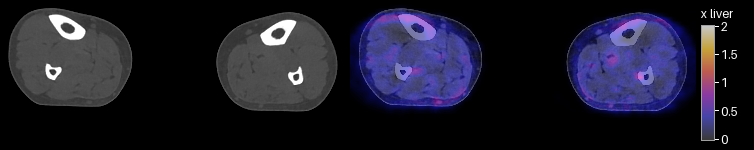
FDG PET/CT, axial view (bone window); CT on the left, PET fused with CT on the right.
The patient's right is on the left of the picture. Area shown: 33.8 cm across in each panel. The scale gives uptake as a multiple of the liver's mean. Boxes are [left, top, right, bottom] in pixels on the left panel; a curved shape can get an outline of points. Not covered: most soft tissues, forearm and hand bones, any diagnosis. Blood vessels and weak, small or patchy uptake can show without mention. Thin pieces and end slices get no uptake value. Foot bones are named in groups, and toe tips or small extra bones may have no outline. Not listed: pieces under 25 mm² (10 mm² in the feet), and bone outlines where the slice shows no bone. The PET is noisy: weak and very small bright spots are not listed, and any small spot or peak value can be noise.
Lower legs.
Structures:
Left fibula: [288, 66, 304, 85]
Right fibula: [44, 63, 61, 79]
Left tibia: [261, 18, 296, 45]; about 0.3 x liver
Right tibia: [49, 12, 84, 40]; about 0.4 x liver